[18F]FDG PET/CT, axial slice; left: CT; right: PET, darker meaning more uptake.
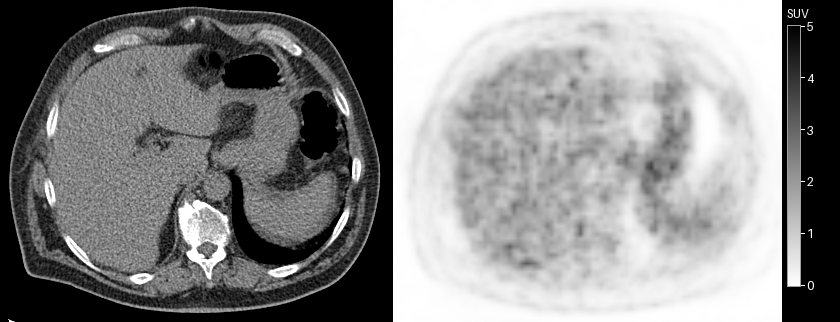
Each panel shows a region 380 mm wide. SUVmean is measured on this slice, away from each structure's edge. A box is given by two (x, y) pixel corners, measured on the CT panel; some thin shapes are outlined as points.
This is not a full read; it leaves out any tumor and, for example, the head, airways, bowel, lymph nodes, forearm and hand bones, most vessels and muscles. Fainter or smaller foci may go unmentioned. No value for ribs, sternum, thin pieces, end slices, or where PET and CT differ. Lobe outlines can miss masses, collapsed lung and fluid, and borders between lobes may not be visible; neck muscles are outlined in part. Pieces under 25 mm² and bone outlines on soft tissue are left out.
Level of the lung bases and upper abdomen.
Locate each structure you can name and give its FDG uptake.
Liver (52, 44)-(221, 271): SUVmean 1.7. Left lower lobe: outline (235, 184) (239, 188) (236, 211) (241, 212) (247, 226) (263, 242) (301, 252) (324, 241) (306, 256) (291, 262) (254, 259) (240, 245) (234, 228) (232, 201) and (231, 177)-(238, 182). The spleen is at (246, 172)-(335, 240), SUVmean 1.6, similar to the liver. The stomach is at (205, 52)-(299, 188), SUVmean 1.6, similar to the liver. The aorta is at (203, 172)-(231, 199), SUVmean 1.4, below the liver. Inferior vena cava (172, 164)-(196, 183): SUVmean 1.5, similar to the liver. The portal and splenic vein is at (139, 144)-(159, 157). Left deep back muscles, (214, 263)-(261, 287), SUVmean 0.6. Right deep back muscles, (151, 263)-(202, 291), SUVmean 0.9. The vertebrae (parts of two levels) are at (180, 202)-(229, 256) and (189, 256)-(225, 278), SUVmean 1.1. Right ribs at (48, 104)-(58, 134) and (45, 178)-(53, 203) and (65, 235)-(94, 268) and (129, 274)-(153, 284). Left ribs: (333, 89)-(348, 114) and (353, 158)-(359, 179) and (329, 209)-(348, 242) and (268, 265)-(299, 276).